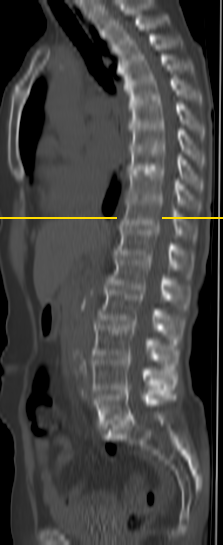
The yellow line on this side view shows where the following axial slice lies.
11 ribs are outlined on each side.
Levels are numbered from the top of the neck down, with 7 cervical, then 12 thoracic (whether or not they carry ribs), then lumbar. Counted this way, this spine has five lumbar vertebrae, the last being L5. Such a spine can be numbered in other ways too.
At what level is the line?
The slice is at T11.
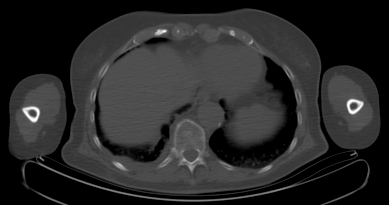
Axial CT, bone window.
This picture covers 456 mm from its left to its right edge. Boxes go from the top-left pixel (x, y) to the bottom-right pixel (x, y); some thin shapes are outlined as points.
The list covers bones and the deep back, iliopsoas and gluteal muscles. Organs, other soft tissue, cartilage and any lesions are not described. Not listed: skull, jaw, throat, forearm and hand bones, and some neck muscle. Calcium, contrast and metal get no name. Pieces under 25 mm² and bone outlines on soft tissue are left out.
T11 vertebra at (174, 119) to (205, 171). Left 5th rib at (249, 40) to (261, 51). Left 6th rib at (284, 66) to (293, 79). The left 7th rib is at (295, 90) to (300, 104). Left 8th rib: (297, 112) to (301, 124). The left 9th rib is at (289, 138) to (296, 151). Left 10th rib at (259, 165) to (271, 172). Left 11th rib: (219, 161) to (233, 169). The right 5th rib is at (121, 40) to (135, 52). Right 6th rib at (98, 64) to (107, 77). Right 7th rib at (90, 89) to (95, 101). Right 8th rib: (90, 112) to (93, 122). Right 9th rib at (94, 135) to (99, 148). Right 10th rib: (113, 161) to (126, 170). The right 11th rib is at (158, 154) to (173, 167). Left humerus at (346, 98) to (363, 114). Right humerus: (22, 105) to (39, 122). The left deep back muscles are at (195, 165) to (241, 182). The right deep back muscles are at (142, 167) to (188, 182).